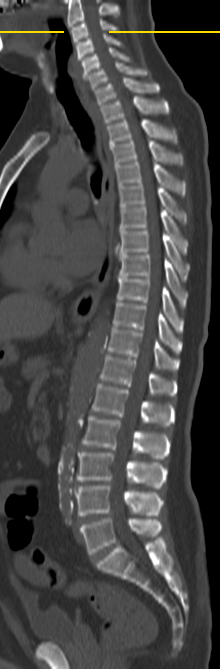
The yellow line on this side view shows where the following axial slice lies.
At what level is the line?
The line runs through the body of C3.
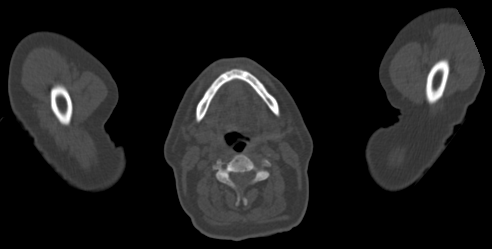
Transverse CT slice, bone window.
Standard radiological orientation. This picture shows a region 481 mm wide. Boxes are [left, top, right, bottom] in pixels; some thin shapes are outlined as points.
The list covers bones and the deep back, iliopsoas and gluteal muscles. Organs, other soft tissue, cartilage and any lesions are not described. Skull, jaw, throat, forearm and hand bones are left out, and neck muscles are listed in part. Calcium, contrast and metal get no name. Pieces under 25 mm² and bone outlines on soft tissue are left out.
C3 vertebra at outline 238,154 252,161 265,159 270,165 263,168 268,173 263,180 250,183 242,191 246,204 240,199 237,205 237,191 216,177 218,171 214,166 218,160 231,161. Left humerus at [425, 58, 449, 105]. The right humerus is at [50, 83, 72, 126].